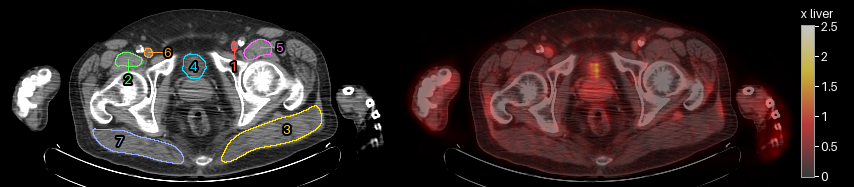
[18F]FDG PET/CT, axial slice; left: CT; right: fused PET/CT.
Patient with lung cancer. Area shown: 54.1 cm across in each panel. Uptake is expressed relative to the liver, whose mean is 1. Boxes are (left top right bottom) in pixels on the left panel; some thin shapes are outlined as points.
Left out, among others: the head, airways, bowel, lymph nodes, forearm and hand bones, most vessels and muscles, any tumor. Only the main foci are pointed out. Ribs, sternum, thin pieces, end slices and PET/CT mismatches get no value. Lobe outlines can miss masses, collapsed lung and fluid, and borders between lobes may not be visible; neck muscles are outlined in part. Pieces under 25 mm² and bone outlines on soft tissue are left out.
Pelvis.
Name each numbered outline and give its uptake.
1: left femoral vein
2: right iliopsoas, mean uptake 0.3 times the liver's
3: left gluteus maximus, mean uptake 0.2 times the liver's
4: urinary bladder, peak uptake 1.7 times the liver's mean
5: left iliopsoas, mean uptake 0.3 times the liver's
6: right femoral vein
7: right gluteus maximus, mean uptake 0.3 times the liver's
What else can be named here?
Left femoral artery: (238 37 244 45)
Right femoral artery: (136 46 142 52)
Left acetabulum, superior pubic ramus and ischium: outline 214,53 226,59 247,63 240,74 240,86 243,90 246,89 268,99 244,125 237,125 241,115 241,100 234,79 229,72 219,69; mean uptake 0.2 times the liver's
Right acetabulum, superior pubic ramus and ischium: outline 170,56 172,56 171,70 160,77 155,84 152,111 158,130 149,132 139,126 129,109 150,96 151,85 146,70; mean uptake 0.2 times the liver's
Coccyx or lowest sacrum: (196 156 210 165)
Left femur: (243 61 302 109); mean uptake 0.1 times the liver's
Right femur: (90 71 147 122); mean uptake 0.2 times the liver's